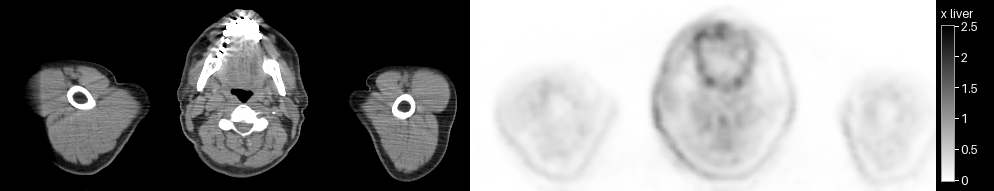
FDG PET/CT, transverse slice; CT on the left, PET in inverted gray scale on the right.
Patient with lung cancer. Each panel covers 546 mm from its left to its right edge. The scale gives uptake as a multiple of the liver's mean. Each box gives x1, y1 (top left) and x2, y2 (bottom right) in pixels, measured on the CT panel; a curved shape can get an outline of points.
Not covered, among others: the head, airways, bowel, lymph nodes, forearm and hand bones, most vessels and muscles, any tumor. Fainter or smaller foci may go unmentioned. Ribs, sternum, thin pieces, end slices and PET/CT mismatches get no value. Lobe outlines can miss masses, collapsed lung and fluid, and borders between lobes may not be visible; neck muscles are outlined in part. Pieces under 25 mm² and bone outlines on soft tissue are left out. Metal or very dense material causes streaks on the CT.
Level of the middle cervical spine.
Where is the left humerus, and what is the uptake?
At x1=392 y1=94 x2=414 y2=118; about 0.4 x liver.
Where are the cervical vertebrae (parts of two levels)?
At x1=235 y1=105 x2=251 y2=118 and outline 252,111 258,113 255,115 257,119 266,120 266,126 262,130 242,135 254,125 242,119 232,122 234,129 223,129 219,126 221,119 229,121 234,112 243,119.
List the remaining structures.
Right humerus: x1=68 y1=86 x2=94 y2=109; about 0.4 x liver
A focus of increased uptake lies at the level of the middle of the neck, over 4 cm in front of the spine, at x1=226 y1=33 x2=235 y2=40; up to 1.5 x liver. There is a focus of increased uptake at the level of the middle of the neck, over 4 cm in front of the spine, near the midline (up to 1.4 x liver), at x1=247 y1=28 x2=252 y2=35.